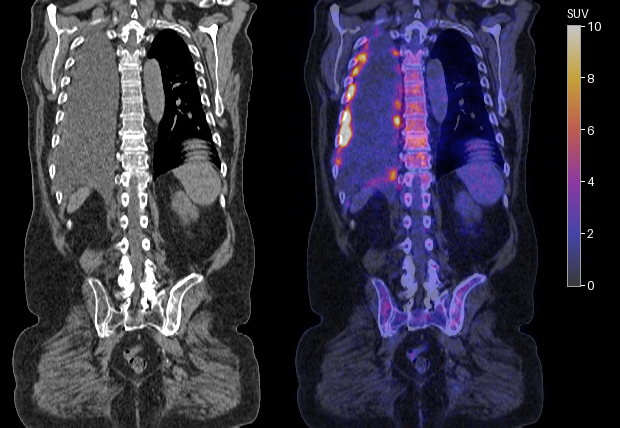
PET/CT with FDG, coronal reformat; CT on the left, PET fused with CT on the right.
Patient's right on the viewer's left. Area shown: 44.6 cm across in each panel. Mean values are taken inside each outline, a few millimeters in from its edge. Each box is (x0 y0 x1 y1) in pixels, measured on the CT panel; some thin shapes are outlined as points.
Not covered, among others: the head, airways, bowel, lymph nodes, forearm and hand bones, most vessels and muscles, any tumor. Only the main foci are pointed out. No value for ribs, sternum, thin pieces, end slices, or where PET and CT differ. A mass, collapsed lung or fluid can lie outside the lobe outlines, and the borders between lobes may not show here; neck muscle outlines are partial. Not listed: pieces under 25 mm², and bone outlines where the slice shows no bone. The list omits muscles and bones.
The plane lies in the back part of the trunk.
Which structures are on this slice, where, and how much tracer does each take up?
Anatomy and uptake:
Left kidney: (171 190 198 224); SUVmean 2.0
Liver: (66 186 91 213)
Left lower lobe: (148 45 211 177) and (212 156 220 166); SUVmean 0.9
Left upper lobe: (152 30 191 59); SUVmean 0.6
Spleen: (172 139 221 204); SUVmean 2.3
Aorta: (143 58 163 125); SUVmean 1.8
An area of increased uptake lies in the chest, right of the midline, covering (53 38 88 153); peak above SUV 10, the top of the scale. Increased uptake in the chest, near the midline, next to the spine covers (107 83 143 147) (peak above SUV 10, the top of the scale). A focus of increased uptake lies in the lower chest or upper abdomen, right of the midline, at (101 167 113 181); peak SUV 7.8 in this picture. A focus of increased uptake lies in the chest, right of the midline, next to a right rib, at (107 47 117 57); peak SUV 7.4 in this picture. There is a focus of increased uptake in the lower chest or upper abdomen, right of the midline, next to a right rib (peak SUV 6.6 in this picture), at (51 156 58 166). A focus of increased uptake lies in the spine, at (128 71 135 78); peak SUV 5.1 in this picture.
There is increased uptake outside the named organs at (114 186 116 189) (peak SUV 4.2 in this picture).